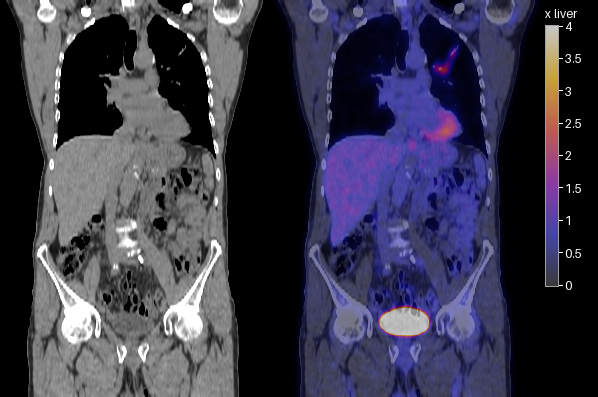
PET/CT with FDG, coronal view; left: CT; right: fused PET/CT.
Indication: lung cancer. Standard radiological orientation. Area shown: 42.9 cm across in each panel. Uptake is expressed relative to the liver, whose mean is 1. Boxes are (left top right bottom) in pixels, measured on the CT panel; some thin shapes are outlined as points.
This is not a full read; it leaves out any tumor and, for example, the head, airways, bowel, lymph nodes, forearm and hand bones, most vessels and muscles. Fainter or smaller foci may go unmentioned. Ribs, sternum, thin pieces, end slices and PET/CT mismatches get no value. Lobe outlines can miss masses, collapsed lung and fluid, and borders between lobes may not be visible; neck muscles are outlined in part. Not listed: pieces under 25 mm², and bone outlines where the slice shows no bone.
The plane lies in the middle of the trunk.
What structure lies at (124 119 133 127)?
Right atrium.
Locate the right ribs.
At (85 19 93 27) and (67 34 74 43) and (60 53 63 62) and (56 69 60 77) and (55 81 58 90) and (55 94 58 102) and (56 109 59 121) and (53 134 56 146) and (50 159 52 168) and (49 184 51 193).
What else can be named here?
Vertebrae (parts of two levels): (122 0 133 5) and (118 228 124 230) and (120 238 134 246)
Right pubic bone: (116 344 126 362)
Left iliopsoas: outline 146,238 151,241 163,256 166,256 176,284 182,278 186,278 187,275 196,275 201,266 204,265 207,256 205,268 179,302 167,302 160,281 146,255 and (192 334 206 362); mean uptake 0.4 times the liver's
Left humerus: (213 0 241 24); mean uptake 0.1 times the liver's
Left upper lobe: (147 16 214 155); mean uptake 0.2 times the liver's
Aorta: (120 169 137 208) and (134 53 152 68); mean uptake 0.8 times the liver's
Left ribs: (168 19 178 27) and (187 34 193 43) and (201 53 205 62) and (205 66 209 74) and (207 81 211 90) and (208 97 212 105) and (209 113 214 127) and (214 141 217 152) and (217 169 219 180)
Myocardium: outline 165,109 177,109 177,112 184,116 189,125 189,133 186,134 186,137 180,137 179,140 157,140 156,137 153,137 151,131 154,131 155,134 162,134 163,138 172,138 173,134 180,134 183,130 179,119 175,115 169,115 168,112 165,112; peak uptake 2.1 times the liver's mean
Right ilium and acetabulum: outline 43,244 46,247 47,262 52,271 58,275 63,284 66,284 72,294 80,297 83,303 89,303 90,306 96,309 100,325 98,337 96,337 95,325 92,321 88,321 87,318 79,318 78,315 76,318 66,318 64,315 64,303 59,296 55,281 49,274 48,269 43,265 40,256 37,255; mean uptake 0.4 times the liver's
Right femur: (62 313 92 343); mean uptake 0.2 times the liver's
Right external iliac artery: (97 300 100 305)
Left atrium: (122 94 162 130); mean uptake 0.8 times the liver's
Liver: (53 134 135 246); here 1.0 times the whole liver's mean
Left gluteus medius: (212 259 228 321); mean uptake 0.3 times the liver's
Left external iliac or femoral vein: (160 303 166 312)
Left ventricle: (152 113 182 137); mean uptake 1.4 times the liver's
Pancreas: (150 166 166 177); mean uptake 0.8 times the liver's
Left clavicle: (183 3 191 12)
Right gluteus minimus: (46 272 58 321); mean uptake 0.2 times the liver's
Left femur: (175 313 202 340); mean uptake 0.4 times the liver's
Stomach: (144 144 186 168); mean uptake 0.9 times the liver's
Right iliopsoas: (57 259 99 302) and (62 347 74 362); mean uptake 0.2 times the liver's
Left iliac vein: (117 253 135 265)
Right clavicle: (82 9 89 15)
Right upper lobe: (58 16 126 108); mean uptake 0.2 times the liver's
Left gluteus minimus: (203 275 216 324); mean uptake 0.3 times the liver's
Left iliac artery: (138 253 148 265)
Left ilium and acetabulum: outline 212,241 216,241 220,247 220,252 206,275 200,299 197,303 198,312 187,312 178,321 172,321 171,333 165,333 163,327 165,313 174,303 180,303 181,300 185,299 193,284 196,283 208,265 212,252; mean uptake 0.5 times the liver's
Right middle lobe: (60 97 119 124); mean uptake 0.1 times the liver's
Left pubic bone: (138 344 148 362)
Inferior vena cava: (105 166 122 246) and (113 122 134 143); mean uptake 0.7 times the liver's
Right lower lobe: (56 116 121 146); mean uptake 0.2 times the liver's
Urinary bladder: (112 316 153 333); peak over 4 x liver, where the scale ends
Right external iliac or femoral vein: (98 306 103 312)
Right humerus: (38 0 55 21); mean uptake 0.2 times the liver's
Left external iliac artery: (162 297 165 302)
Right gluteus medius: (34 272 47 324); mean uptake 0.3 times the liver's
Pulmonary artery: (111 69 157 96); mean uptake 0.7 times the liver's
Right iliac artery: (111 263 118 274)
Spleen: (201 153 213 190); mean uptake 0.7 times the liver's
Right common iliac vein: (108 250 116 262)
On PET there is increased uptake at (106 306 156 337), in or next to the urinary bladder (peak over 4 x liver, where the scale ends).
A focus of increased uptake lies in the left lung field, in or next to the left upper lobe, at (162 63 176 74); peak uptake 2.3 times the liver's mean. Focal uptake in the left lung field, in or next to the left upper lobe, at (179 50 183 58): peak uptake 1.6 times the liver's mean.